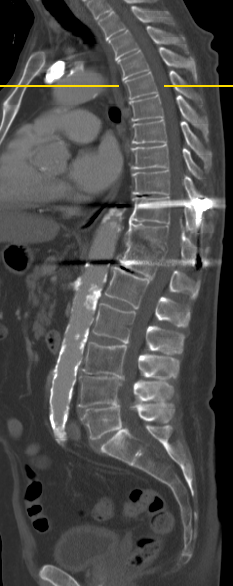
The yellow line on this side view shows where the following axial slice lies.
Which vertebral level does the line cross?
The line runs through the body of T5.
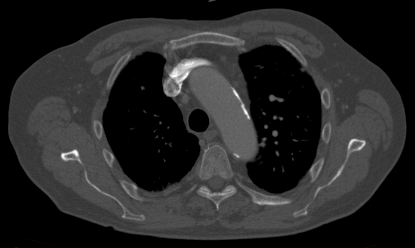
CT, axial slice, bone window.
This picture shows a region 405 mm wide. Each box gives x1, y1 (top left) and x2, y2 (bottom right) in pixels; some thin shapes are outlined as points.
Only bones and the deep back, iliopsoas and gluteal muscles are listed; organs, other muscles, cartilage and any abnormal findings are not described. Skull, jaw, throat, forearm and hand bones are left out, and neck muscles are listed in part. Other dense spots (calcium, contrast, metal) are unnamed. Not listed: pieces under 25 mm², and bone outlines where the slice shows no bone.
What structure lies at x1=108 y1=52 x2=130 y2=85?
Right 2nd rib.
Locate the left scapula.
Outline 353,138 364,140 364,146 349,155 339,175 317,192 306,212 295,215 294,213 305,206 316,190 335,175 345,161 348,142.
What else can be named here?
Right scapula: outline 73,149 78,152 80,160 87,167 86,175 94,185 117,199 131,213 142,215 143,218 123,217 121,206 86,180 77,161 65,161 61,158 63,152
Right 5th rib: x1=120 y1=180 x2=140 y2=199
Right 3rd rib: x1=94 y1=120 x2=100 y2=138
Left 2nd rib: x1=275 y1=37 x2=305 y2=64
Sternum: x1=171 y1=32 x2=240 y2=48
Left 3rd rib: x1=322 y1=88 x2=330 y2=107
Left deep back muscles: x1=221 y1=197 x2=253 y2=218
Left 6th rib: x1=242 y1=186 x2=291 y2=204
T5 vertebra: x1=198 y1=145 x2=233 y2=179 and x1=197 y1=188 x2=234 y2=208
Right deep back muscles: x1=179 y1=197 x2=212 y2=218
Left 4th rib: x1=323 y1=122 x2=330 y2=142
Right 4th rib: x1=103 y1=149 x2=113 y2=165
Left 5th rib: x1=311 y1=159 x2=324 y2=181
Part of T6: x1=223 y1=185 x2=233 y2=191 and x1=200 y1=186 x2=210 y2=191